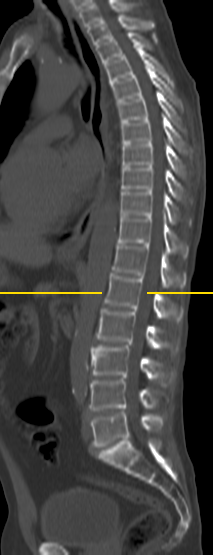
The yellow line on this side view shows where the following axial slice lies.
Level: L1.
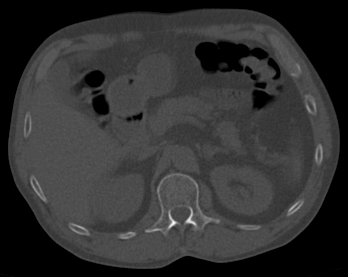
CT, axial slice, bone window.
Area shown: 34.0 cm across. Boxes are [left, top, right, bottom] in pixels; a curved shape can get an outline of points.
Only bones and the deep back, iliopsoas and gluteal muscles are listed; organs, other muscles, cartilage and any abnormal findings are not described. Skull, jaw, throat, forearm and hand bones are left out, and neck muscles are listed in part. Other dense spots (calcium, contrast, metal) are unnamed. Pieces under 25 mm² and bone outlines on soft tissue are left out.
Anatomy:
L1 vertebra: [145, 173, 218, 233]
Left 8th rib: [293, 65, 300, 75]
Left 9th rib: [305, 94, 315, 113]
Left 10th rib: [316, 143, 321, 162]
Left 11th rib: [288, 199, 303, 215]
Left 12th rib: [238, 225, 260, 229]
Right 9th rib: [24, 111, 30, 136]
Right 10th rib: [30, 174, 46, 201]
Right 11th rib: [68, 223, 89, 235]
Right 12th rib: [118, 233, 135, 238]
Left deep back muscles: [190, 225, 263, 253]
Right deep back muscles: [98, 233, 178, 258]
Left psoas: [204, 188, 209, 205]
Right psoas: [150, 202, 155, 213]